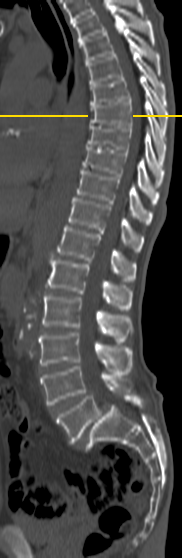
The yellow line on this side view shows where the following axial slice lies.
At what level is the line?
The line runs through the body of T7.
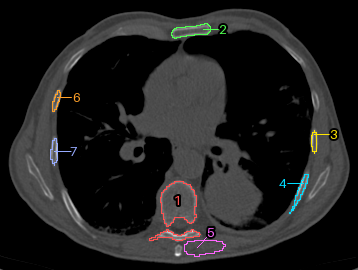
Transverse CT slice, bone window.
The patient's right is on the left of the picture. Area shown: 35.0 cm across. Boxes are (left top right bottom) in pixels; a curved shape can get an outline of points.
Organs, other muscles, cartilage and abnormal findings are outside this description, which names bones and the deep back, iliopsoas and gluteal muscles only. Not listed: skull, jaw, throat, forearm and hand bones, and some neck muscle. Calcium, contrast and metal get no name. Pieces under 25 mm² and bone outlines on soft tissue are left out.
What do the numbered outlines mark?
1: T7 vertebra
2: sternum
3: left rib
4: left rib
5: left deep back muscles
6: right rib
7: right rib
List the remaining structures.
Part of T6: (175 244 180 256)
Left scapula: (308 168 329 199)
Right scapula: outline 27,156 30,156 37,167 52,198 44,193 36,178 30,173 27,166
Right deep back muscles: (140 240 173 256)
Right ribs: (117 27 125 34) and (64 49 83 71) and (63 190 88 233)
Left ribs: (287 47 305 66) and (312 92 319 109)